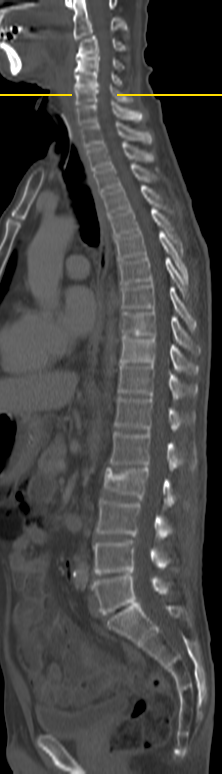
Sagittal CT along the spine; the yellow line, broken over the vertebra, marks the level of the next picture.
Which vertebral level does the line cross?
The slice is at C6.
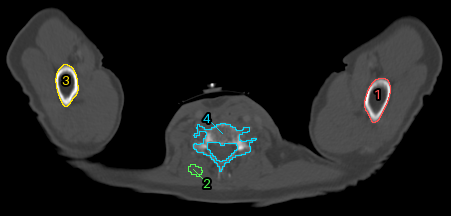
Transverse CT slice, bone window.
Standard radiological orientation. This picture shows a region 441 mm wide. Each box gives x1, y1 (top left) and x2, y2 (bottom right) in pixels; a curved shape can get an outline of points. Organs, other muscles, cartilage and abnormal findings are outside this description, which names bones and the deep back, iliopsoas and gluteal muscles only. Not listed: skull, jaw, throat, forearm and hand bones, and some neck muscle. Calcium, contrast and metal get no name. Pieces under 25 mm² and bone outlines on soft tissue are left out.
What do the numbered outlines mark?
1: left humerus
2: right paraspinal muscles (part)
3: right humerus
4: C6
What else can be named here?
Left paraspinal muscles (part): x1=234 y1=169 x2=242 y2=177